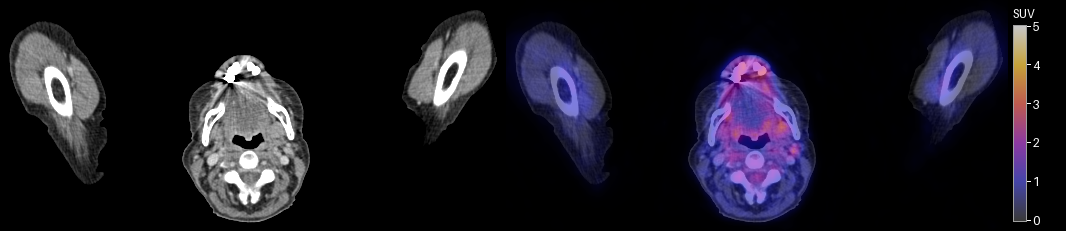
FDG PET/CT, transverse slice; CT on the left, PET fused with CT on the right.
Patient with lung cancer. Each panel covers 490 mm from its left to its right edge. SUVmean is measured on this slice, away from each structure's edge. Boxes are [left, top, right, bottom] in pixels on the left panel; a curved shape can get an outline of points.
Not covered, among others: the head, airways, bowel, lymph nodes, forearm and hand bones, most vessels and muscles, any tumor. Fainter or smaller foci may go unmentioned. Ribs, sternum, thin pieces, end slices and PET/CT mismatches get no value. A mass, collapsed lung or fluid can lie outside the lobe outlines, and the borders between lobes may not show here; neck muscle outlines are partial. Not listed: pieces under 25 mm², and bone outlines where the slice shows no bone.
Level of the upper cervical spine.
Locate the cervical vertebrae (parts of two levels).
At [240, 151, 258, 167] and [263, 171, 273, 176] and outline 231,173 236,174 249,188 259,181 262,174 268,174 273,179 259,188 258,199 254,203 248,195 247,203 243,204 239,187 228,181.
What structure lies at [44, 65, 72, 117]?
Right humerus, mean SUV 0.9.
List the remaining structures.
Left humerus: [433, 48, 466, 106]; mean SUV 0.8